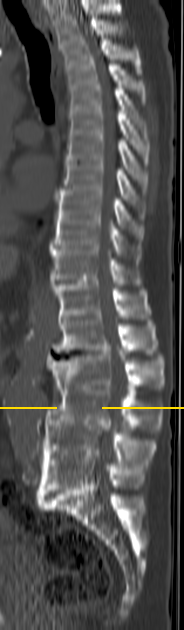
The yellow line on this side view shows where the following axial slice lies.
The line crosses the L3 vertebral body.
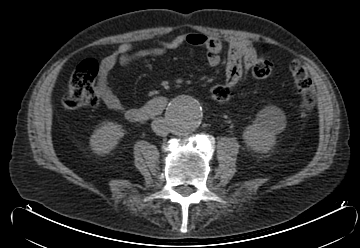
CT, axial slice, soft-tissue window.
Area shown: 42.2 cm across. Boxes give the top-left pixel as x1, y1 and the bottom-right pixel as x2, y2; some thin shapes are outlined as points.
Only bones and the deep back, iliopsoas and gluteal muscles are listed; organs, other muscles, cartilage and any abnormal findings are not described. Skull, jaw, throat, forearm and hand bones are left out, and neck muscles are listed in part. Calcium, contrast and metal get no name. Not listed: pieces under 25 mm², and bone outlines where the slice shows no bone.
| Structure | Location |
|---|---|
| L3 | outline 206,139 210,140 211,154 207,162 208,172 204,185 220,201 200,199 190,202 186,209 185,231 182,231 181,204 169,198 149,197 160,192 167,184 165,167 166,159 172,152 171,148 184,147 190,142 194,147 197,141 203,142 |
| left paraspinal muscles | x1=191 y1=198 x2=242 y2=232 |
| right paraspinal muscles | x1=126 y1=198 x2=180 y2=229 |
| left psoas muscle | x1=216 y1=138 x2=236 y2=188 |
| right psoas muscle | x1=134 y1=142 x2=157 y2=183 |